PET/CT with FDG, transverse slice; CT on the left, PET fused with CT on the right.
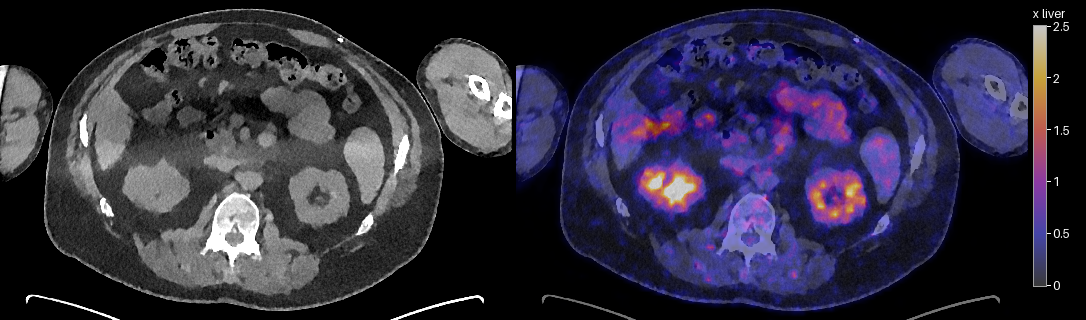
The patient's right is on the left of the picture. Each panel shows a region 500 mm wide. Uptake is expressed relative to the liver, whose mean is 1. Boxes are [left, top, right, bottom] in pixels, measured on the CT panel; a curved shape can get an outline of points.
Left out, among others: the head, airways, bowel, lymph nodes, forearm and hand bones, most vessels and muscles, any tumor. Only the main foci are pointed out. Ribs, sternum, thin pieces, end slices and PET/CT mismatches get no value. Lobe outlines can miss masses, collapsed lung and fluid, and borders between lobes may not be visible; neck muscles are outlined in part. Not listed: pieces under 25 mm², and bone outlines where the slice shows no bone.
Abdominal level.
| Structure | Location | Uptake |
|---|---|---|
| left kidney | [290, 167, 349, 223] | about 1.4 x liver |
| right kidney | [123, 161, 188, 212] | about 2.2 x liver |
| liver | [95, 89, 130, 168] | here 0.7 times the whole liver's mean |
| pancreas | [215, 121, 235, 151] | about 0.7 x liver |
| spleen | [344, 127, 384, 203] | about 0.7 x liver |
| aorta | [238, 170, 260, 189] | about 0.6 x liver |
| IVC | [206, 155, 234, 171] | about 0.7 x liver |
| left paraspinal muscles | [238, 250, 314, 292] | about 0.4 x liver |
| right paraspinal muscles | [144, 242, 227, 283] | about 0.4 x liver |
| left psoas muscle | [263, 213, 276, 240] | - |
| right psoas muscle | [198, 205, 208, 229] | - |
| vertebra | [202, 193, 260, 268] | about 0.6 x liver |
| right ribs | [80, 116, 86, 144] and [100, 198, 113, 215] | - |
| left ribs | [395, 138, 408, 169] and [357, 215, 373, 234] | - |
On PET there is increased uptake at [331, 185, 341, 195], in or next to the left kidney (up to 2.3 x liver). Increased uptake in or close to the right kidney lies at [131, 174, 147, 189] and [147, 176, 178, 204]; highest among them: peak above the display maximum of 2.5 x liver.